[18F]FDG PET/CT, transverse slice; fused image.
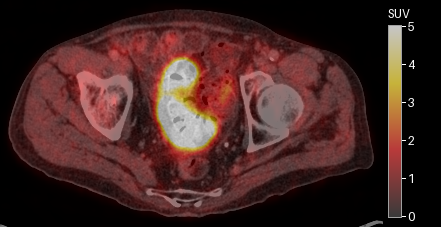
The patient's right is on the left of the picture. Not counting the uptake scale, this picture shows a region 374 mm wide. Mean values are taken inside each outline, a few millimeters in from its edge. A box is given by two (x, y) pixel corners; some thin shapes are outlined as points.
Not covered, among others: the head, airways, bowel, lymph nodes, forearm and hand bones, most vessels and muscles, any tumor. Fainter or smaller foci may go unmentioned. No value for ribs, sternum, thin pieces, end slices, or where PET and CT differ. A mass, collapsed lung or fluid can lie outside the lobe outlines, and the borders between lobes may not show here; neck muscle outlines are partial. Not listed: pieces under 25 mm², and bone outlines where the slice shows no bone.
Pelvis.
The urinary bladder is at (155, 57)-(217, 151), peak over SUV 5, where the scale ends. The left external iliac or femoral artery is at (269, 50)-(279, 60). The right external iliac or femoral artery is at (109, 50)-(119, 58). Left external iliac or femoral vein at (255, 55)-(268, 67). The right external iliac or femoral vein is at (118, 56)-(131, 70). Left gluteus maximus, outline (344, 142) (349, 144) (351, 152) (337, 163) (297, 167) (258, 184) (240, 197) (227, 195) (230, 185) (240, 176) (267, 162) (321, 145), SUVmean about 0.7. The right gluteus maximus is at outline (32, 135) (49, 144) (69, 145) (111, 162) (136, 181) (143, 195) (130, 194) (114, 181) (89, 170) (49, 160) (36, 150), SUVmean about 0.8. Left gluteus medius: (314, 101)-(348, 146). The right gluteus medius is at (26, 81)-(79, 144), SUVmean about 0.8. Left gluteus minimus outline (326, 90) (331, 93) (328, 110) (305, 134) (300, 134) (300, 128) (312, 114): SUVmean about 0.7. Right gluteus minimus outline (50, 75) (59, 76) (69, 100) (85, 116) (94, 132) (75, 126) (53, 106) (49, 100): SUVmean about 0.9. The left iliopsoas is at (272, 55)-(314, 78), SUVmean about 0.9. Right iliopsoas, (60, 48)-(119, 77), SUVmean about 1.0. Left ilium and acetabulum (240, 71)-(288, 152): SUVmean about 0.5. Right ilium and acetabulum, (76, 71)-(132, 140), SUVmean about 1.0. Sacrum, (147, 188)-(220, 206), SUVmean about 0.4. Left femur, (257, 83)-(304, 128), SUVmean about 0.3.